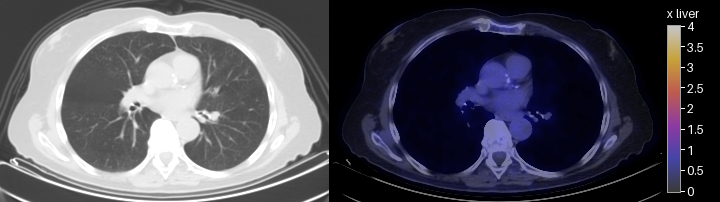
[18F]FDG PET/CT, axial view (lung window); CT on the left, PET fused with CT on the right.
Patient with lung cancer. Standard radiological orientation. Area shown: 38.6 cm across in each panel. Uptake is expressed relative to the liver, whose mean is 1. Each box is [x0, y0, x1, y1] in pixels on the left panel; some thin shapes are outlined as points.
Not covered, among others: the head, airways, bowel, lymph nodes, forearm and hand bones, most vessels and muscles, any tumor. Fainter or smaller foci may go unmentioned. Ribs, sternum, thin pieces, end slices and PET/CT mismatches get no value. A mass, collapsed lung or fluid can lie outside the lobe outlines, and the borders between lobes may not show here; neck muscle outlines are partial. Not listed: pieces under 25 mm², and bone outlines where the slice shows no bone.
Thoracic level.
Structures:
- Left lower lobe: [184, 84, 269, 170]; mean uptake 0.2 times the liver's
- Right lower lobe: [61, 103, 160, 172]; mean uptake 0.2 times the liver's
- Right middle lobe: [85, 78, 142, 104]
- Left upper lobe: [175, 35, 263, 109]; mean uptake 0.2 times the liver's
- Right upper lobe: [61, 30, 174, 109]; mean uptake 0.2 times the liver's
- Left atrium: [158, 92, 189, 112]; mean uptake 0.7 times the liver's
- Aorta: [149, 62, 173, 87] and [176, 117, 198, 141]; mean uptake 0.7 times the liver's
- Main pulmonary artery: [173, 55, 196, 79]
- Pulmonary artery: [131, 97, 136, 101]
- Left deep back muscles: [170, 169, 198, 183]; mean uptake 0.3 times the liver's
- Right deep back muscles: [136, 169, 161, 183]; mean uptake 0.3 times the liver's
- Left scapula: [272, 136, 282, 148]
- Right scapula: [39, 133, 67, 160]
- Sternum: [153, 20, 187, 34]
- Vertebrae (parts of two levels): [150, 122, 178, 165] and [154, 164, 173, 177]
- Right ribs: [78, 34, 108, 58] and [56, 85, 63, 108] and [57, 124, 66, 143] and [128, 150, 153, 174] and [73, 156, 96, 174]
- Left ribs: [235, 44, 255, 61] and [267, 83, 273, 102] and [268, 114, 276, 134] and [248, 145, 265, 164] and outline 181,148 183,153 197,166 208,171 224,173 225,175 211,176 192,170 180,158 179,150